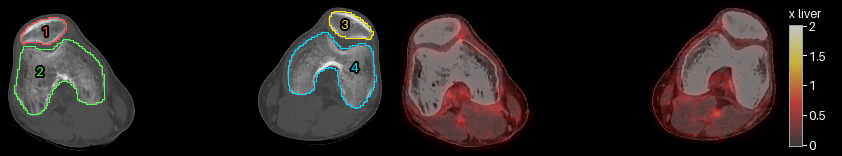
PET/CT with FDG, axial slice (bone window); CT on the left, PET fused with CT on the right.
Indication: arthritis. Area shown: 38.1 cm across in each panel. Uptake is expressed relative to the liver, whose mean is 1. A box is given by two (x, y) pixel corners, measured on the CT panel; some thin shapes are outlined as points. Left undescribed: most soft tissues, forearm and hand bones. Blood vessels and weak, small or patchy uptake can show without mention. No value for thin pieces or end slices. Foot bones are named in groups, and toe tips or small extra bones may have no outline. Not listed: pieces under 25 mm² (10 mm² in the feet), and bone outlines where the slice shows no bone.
Level of the knees.
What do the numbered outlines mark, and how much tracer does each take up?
1: right kneecap, about 0.1 x liver
2: right femur, about 0.1 x liver
3: left kneecap, about 0.1 x liver
4: left femur, about 0.1 x liver